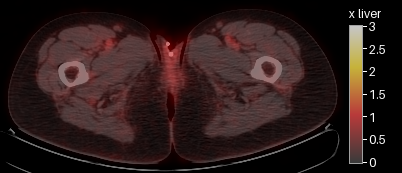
PET/CT with FDG, axial slice; fused image.
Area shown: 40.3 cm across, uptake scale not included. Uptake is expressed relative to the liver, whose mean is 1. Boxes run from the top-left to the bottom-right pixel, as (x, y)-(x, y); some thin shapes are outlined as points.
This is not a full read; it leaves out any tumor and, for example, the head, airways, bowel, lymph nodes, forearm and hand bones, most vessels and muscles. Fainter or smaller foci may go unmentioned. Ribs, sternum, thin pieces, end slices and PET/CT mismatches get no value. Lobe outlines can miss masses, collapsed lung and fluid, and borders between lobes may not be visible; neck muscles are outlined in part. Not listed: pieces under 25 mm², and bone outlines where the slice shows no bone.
Level of the upper thighs, below the pelvic bones.
Structures:
Left gluteus maximus: (209, 92)-(287, 134); about 0.2 x liver
Right gluteus maximus: (60, 99)-(130, 139); about 0.2 x liver
Left femur: (251, 56)-(281, 83); about 0.3 x liver
Right femur: (58, 61)-(89, 86); about 0.3 x liver